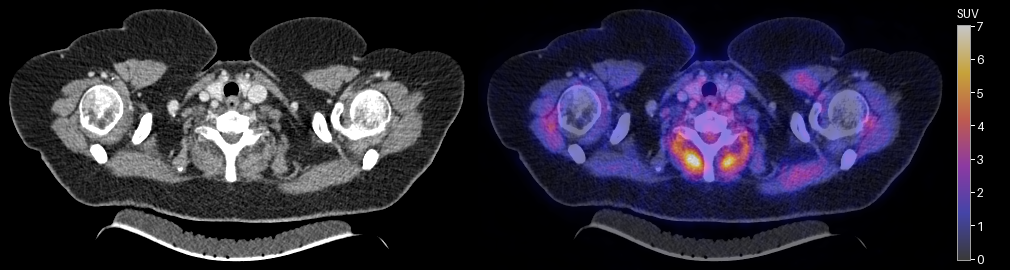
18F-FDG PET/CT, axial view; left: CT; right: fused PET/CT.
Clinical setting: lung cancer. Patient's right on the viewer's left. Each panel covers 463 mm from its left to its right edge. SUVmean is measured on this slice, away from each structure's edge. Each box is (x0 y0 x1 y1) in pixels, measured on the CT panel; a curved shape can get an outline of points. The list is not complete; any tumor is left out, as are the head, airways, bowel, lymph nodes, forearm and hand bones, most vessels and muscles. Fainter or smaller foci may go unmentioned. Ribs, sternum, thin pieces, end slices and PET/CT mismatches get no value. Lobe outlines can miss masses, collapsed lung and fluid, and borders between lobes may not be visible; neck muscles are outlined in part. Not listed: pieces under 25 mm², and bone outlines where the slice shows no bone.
Level of the lower cervical spine.
[{"structure": "left thyroid lobe", "location": "(236 78 250 93)"}, {"structure": "right thyroid lobe", "location": "(207 78 227 100)"}, {"structure": "left deep back muscles (part)", "location": "(239 149 266 176)"}, {"structure": "right deep back muscles (part)", "location": "(191 145 221 173)", "uptake": "no mean, as the focus overlaps it"}, {"structure": "left clavicle", "location": "(313 113 333 142)", "uptake": "SUVmean about 1.4"}, {"structure": "right clavicle", "location": "(131 113 151 143)", "uptake": "SUVmean about 1.2"}, {"structure": "left humerus", "location": "(350 90 390 137)", "uptake": "SUVmean about 0.8"}, {"structure": "right humerus", "location": "(80 85 122 135)", "uptake": "SUVmean about 0.9"}, {"structure": "left scapula", "location": "(331 104 365 139) and (363 149 378 168)", "uptake": "SUVmean about 1.3"}, {"structure": "right scapula", "location": "(90 144 106 163)"}, {"structure": "cervical vertebrae (parts of two levels)", "location": "(217 112 247 130) and outline 245,123 248,129 264,128 267,133 260,134 255,141 236,152 233,157 235,179 231,181 227,179 227,154 212,137 203,136 196,129 206,126 218,132 228,145 235,145 243,134 237,129", "uptake": "SUVmean about 2.1"}]
There is a focus of increased uptake in the right deep back muscles (peak over SUV 7, where the scale ends), at (196 140 225 170). There is a focus of increased uptake in the left deep back muscles (peak SUV 6.5 in this picture), at (244 154 258 169).